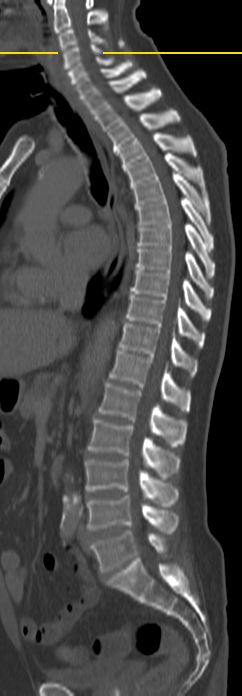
Sagittal CT along the spine; the yellow line, broken over the vertebra, marks the level of the next picture.
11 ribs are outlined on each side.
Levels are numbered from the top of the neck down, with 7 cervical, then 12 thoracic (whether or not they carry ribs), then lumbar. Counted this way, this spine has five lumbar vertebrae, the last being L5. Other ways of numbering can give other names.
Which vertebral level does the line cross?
Level: C4.
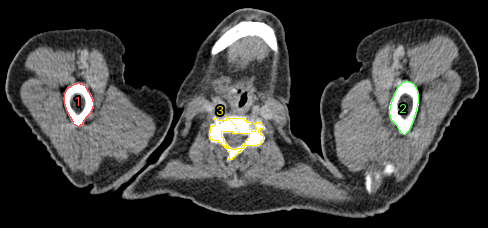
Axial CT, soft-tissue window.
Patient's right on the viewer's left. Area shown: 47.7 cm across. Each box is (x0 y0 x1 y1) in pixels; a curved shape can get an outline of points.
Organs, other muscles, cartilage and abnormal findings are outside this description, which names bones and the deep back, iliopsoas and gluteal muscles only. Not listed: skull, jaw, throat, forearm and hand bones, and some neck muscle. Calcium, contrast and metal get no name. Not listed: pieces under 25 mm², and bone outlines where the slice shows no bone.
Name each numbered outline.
1: right humerus
2: left humerus
3: C4 vertebra
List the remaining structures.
Left clavicle: (366 177 370 189)
Left scapula: (385 165 394 173)